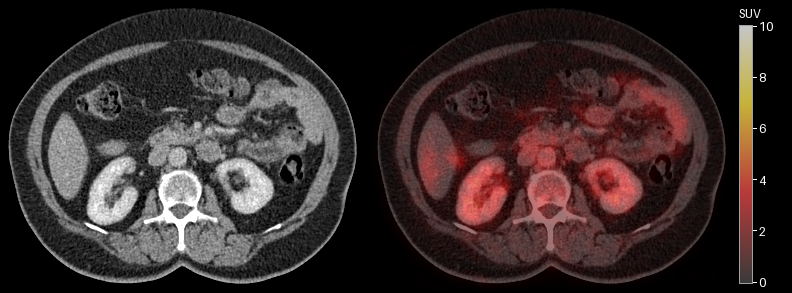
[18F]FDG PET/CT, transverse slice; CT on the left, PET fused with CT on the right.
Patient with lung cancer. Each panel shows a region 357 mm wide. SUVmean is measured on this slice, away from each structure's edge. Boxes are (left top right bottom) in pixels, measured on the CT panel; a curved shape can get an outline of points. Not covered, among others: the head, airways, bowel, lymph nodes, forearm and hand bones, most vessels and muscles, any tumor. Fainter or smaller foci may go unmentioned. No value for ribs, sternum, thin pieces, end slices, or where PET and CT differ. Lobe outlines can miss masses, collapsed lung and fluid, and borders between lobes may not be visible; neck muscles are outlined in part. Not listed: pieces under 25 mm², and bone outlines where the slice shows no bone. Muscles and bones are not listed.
The slice passes through the abdomen.
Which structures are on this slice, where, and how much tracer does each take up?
The left kidney is at (216 159 272 213), SUVmean 2.8. Right kidney (87 157 137 224): SUVmean 3.2. Liver: (48 112 87 198). The pancreas is at (159 123 197 144), SUVmean 1.7. The aorta is at (168 146 186 165), SUVmean 2.5. The inferior vena cava is at (148 148 167 165), SUVmean 2.1.